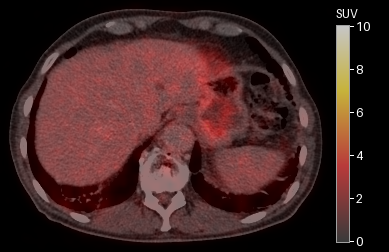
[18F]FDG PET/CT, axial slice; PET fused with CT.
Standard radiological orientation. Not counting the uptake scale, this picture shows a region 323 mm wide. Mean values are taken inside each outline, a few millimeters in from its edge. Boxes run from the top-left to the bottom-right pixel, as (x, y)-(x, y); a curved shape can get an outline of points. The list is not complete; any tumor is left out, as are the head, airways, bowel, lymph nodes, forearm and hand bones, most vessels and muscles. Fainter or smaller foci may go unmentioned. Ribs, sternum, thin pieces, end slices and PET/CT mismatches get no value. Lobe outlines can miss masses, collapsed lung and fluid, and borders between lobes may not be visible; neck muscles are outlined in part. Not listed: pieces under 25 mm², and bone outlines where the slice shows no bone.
Level of the lung bases and upper abdomen.
The liver is at (35, 38)-(205, 185), SUVmean about 1.8. Left lower lobe at outline (194, 148) (197, 149) (197, 173) (208, 185) (229, 197) (256, 199) (267, 195) (288, 178) (294, 159) (298, 159) (294, 166) (296, 173) (292, 172) (293, 181) (285, 186) (276, 201) (257, 205) (250, 211) (225, 210) (206, 201) (195, 190) (194, 186) (196, 190) (200, 188) (198, 182) (192, 184) (195, 178) (191, 170) (196, 169). Right lower lobe, outline (40, 89) (31, 122) (31, 150) (40, 170) (60, 188) (102, 191) (117, 181) (139, 149) (136, 184) (127, 198) (90, 211) (75, 210) (52, 199) (41, 187) (29, 162) (26, 139) (32, 105), SUVmean about 1.1. The left upper lobe is at (251, 38)-(274, 66). The spleen is at (214, 146)-(285, 193), SUVmean about 1.7. Stomach, (178, 65)-(248, 147), SUVmean about 2.1. The aorta is at (162, 125)-(193, 151), SUVmean about 1.4. The inferior vena cava is at (131, 120)-(144, 133). Left deep back muscles (172, 208)-(233, 230): SUVmean about 0.8. The right deep back muscles are at (100, 206)-(159, 230), SUVmean about 0.9. Vertebrae (parts of two levels): (157, 180)-(184, 191) and (142, 182)-(157, 202) and (172, 191)-(183, 201) and outline (182, 202) (184, 204) (170, 212) (167, 219) (170, 228) (167, 230) (162, 230) (165, 221) (162, 214) (146, 204) (156, 203) (163, 209) (167, 209) (172, 203). Right ribs at (43, 52)-(57, 71) and (25, 95)-(31, 113) and (20, 137)-(25, 156) and (32, 180)-(47, 201) and (71, 212)-(88, 221). Left ribs: (282, 63)-(294, 84) and (300, 108)-(307, 125) and (300, 146)-(305, 164) and (285, 182)-(298, 202) and (242, 211)-(265, 222).